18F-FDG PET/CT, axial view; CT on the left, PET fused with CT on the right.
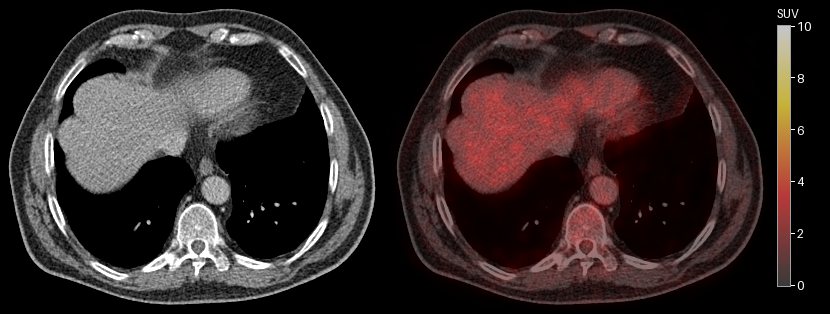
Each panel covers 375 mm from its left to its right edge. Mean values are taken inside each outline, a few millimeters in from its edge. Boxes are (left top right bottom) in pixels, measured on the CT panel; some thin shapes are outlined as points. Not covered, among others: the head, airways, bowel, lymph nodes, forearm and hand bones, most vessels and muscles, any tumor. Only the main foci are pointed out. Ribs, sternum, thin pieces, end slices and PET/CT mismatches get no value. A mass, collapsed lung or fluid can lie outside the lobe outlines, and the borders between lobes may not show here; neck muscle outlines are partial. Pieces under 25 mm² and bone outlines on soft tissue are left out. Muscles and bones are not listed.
Level of the lung bases and upper abdomen.
Outlined structures:
Liver: (57 76 196 191); SUVmean 2.4
Left lower lobe: (217 113 327 257); SUVmean 0.3
Right lower lobe: (54 143 193 268); SUVmean 0.4
Right middle lobe: outline 102,60 115,61 124,69 102,72 80,82 69,101 72,111 60,119 68,87 86,67
Left upper lobe: (296 90 318 114)
Myocardium: (240 104 255 123)
Right ventricle: (197 69 252 115); SUVmean 1.9
Aorta: (202 176 230 203); SUVmean 1.7
Inferior vena cava: (157 127 186 155); SUVmean 1.5